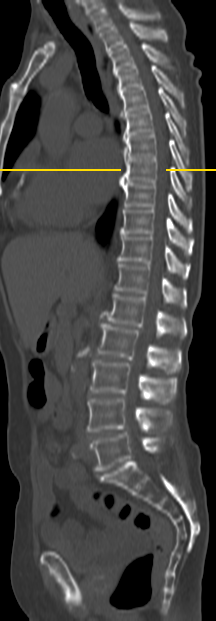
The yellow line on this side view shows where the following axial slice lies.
The line runs through the body of T8.
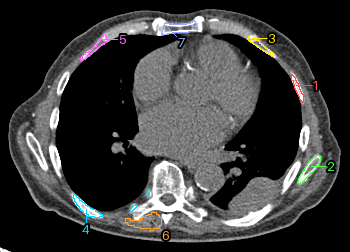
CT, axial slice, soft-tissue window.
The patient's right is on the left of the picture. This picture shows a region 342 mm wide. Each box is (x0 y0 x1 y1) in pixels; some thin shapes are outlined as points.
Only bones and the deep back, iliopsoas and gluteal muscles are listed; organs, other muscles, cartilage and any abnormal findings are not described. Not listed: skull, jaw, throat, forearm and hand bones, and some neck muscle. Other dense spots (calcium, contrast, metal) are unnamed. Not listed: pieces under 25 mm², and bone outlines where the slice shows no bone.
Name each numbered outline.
1: left rib 5
2: left scapula
3: left rib 4
4: right rib 8
5: right rib 4
6: right paraspinal muscles
7: sternum
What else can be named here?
Part of T7: (162 214 170 222)
T8: outline 162,161 172,163 181,171 186,188 182,197 198,209 201,214 199,221 178,208 153,208 134,219 134,209 153,197 154,168
Left rib 6: (299 126 308 151)
Left rib 7: (282 162 299 193)
Left rib 8: outline 267,206 269,208 266,213 253,224 230,225 221,220 247,217 and (187 188 195 202) and (199 207 207 215)
Right rib 5: (57 72 69 94)
Right rib 6: (50 109 58 129)
Right rib 7: (50 146 61 176)
Right scapula: outline 28,133 35,138 40,146 47,166 46,170 41,167 27,143 26,136
Left paraspinal muscles: (171 214 213 231)